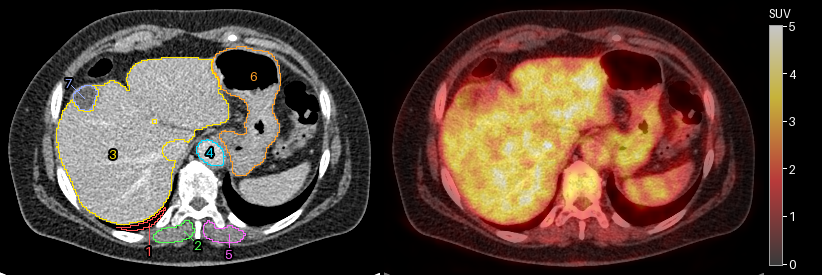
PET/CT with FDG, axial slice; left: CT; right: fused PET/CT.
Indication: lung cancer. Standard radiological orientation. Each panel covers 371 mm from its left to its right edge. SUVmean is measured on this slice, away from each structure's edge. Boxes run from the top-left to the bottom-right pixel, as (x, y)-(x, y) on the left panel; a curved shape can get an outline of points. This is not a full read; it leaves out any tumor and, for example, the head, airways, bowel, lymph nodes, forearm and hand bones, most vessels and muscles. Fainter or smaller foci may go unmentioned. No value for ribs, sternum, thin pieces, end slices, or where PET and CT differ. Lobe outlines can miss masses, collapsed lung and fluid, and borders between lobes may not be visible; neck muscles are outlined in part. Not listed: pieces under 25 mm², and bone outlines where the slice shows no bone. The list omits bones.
Level of the lung bases and upper abdomen.
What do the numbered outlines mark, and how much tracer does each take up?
1: lower lobe of the right lung
2: right paraspinal muscles, mean SUV 1.2
3: liver, mean SUV 3.4
4: aorta, mean SUV 2.4
5: left paraspinal muscles, mean SUV 1.3
6: stomach with its contents, mean SUV 1.8; within 1 cm of its outline or inside it: SUV up to 5.0 here
7: gallbladder, mean SUV 2.4
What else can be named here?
Lower lobe of the left lung: outline (226, 176) (239, 199) (261, 208) (282, 207) (314, 184) (305, 201) (288, 215) (263, 224) (250, 224) (230, 207) (223, 189); mean SUV 0.9
Spleen: (239, 162)-(311, 206); mean SUV 2.4
IVC: (163, 140)-(188, 159); mean SUV 2.9